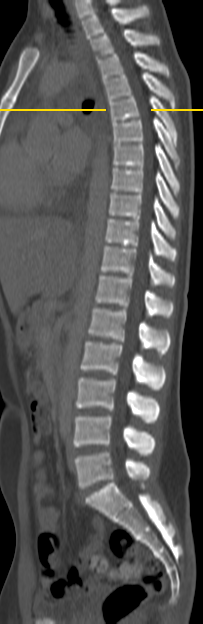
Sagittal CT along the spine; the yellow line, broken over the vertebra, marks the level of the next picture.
The line crosses the T5 vertebral body.
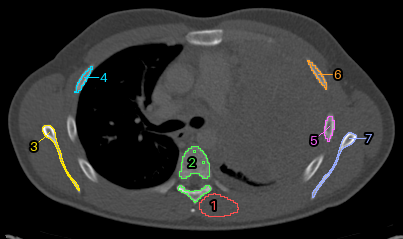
Transverse CT slice, bone window.
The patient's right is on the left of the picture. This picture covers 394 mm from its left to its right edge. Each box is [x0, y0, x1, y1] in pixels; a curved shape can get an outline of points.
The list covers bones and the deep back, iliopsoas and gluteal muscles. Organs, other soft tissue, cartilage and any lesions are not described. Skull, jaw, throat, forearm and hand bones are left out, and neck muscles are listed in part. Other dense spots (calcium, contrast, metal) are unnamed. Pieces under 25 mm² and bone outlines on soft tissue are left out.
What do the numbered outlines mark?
1: left deep back muscles
2: T5 vertebra
3: right scapula
4: right 3rd rib
5: left 4th rib
6: left 3rd rib
7: left scapula
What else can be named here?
Left 5th rib: [304, 156, 321, 181]
Left 6th rib: [213, 180, 228, 191]
Right 4th rib: [67, 117, 76, 141]
Right 5th rib: [79, 159, 96, 182]
Right 6th rib: [156, 179, 175, 192]
Sternum: [187, 29, 224, 46]
Right deep back muscles: [154, 193, 189, 215]